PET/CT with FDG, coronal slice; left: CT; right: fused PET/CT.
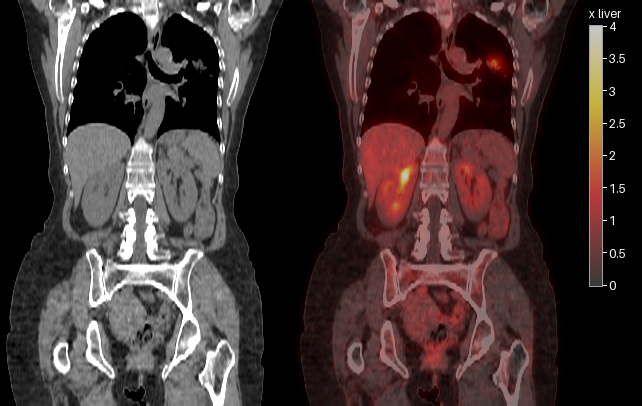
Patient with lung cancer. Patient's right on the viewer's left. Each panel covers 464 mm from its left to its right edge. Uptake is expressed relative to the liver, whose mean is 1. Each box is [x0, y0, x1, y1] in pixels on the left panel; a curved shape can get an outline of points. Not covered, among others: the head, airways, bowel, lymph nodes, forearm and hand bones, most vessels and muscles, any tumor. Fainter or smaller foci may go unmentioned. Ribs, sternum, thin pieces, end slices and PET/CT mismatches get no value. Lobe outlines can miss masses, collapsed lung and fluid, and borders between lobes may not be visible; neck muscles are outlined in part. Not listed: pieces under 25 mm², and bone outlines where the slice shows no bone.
The plane lies in the middle of the trunk.
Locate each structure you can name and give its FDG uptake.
On this slice:
Left adrenal gland: [159, 150, 162, 155]
Left kidney: [157, 159, 197, 221]; mean uptake 0.9 times the liver's
Right kidney: [82, 162, 123, 227]; mean uptake 1.4 times the liver's
Liver: [67, 125, 129, 208]; mean uptake on this slice 1.1 times the whole liver's mean
Left lower lobe: [157, 87, 219, 140]; mean uptake 0.3 times the liver's
Right lower lobe: [67, 75, 143, 143] and [127, 72, 145, 96]; mean uptake 0.3 times the liver's
Left upper lobe: [161, 16, 219, 90]; mean uptake 0.3 times the liver's
Right upper lobe: [77, 12, 145, 83]; mean uptake 0.3 times the liver's
Pancreas: [184, 159, 194, 168]
Spleen: [182, 131, 220, 177] and [168, 147, 182, 161]; mean uptake 0.7 times the liver's
Stomach: [160, 131, 185, 146]
Aorta: [144, 100, 164, 140] and [156, 47, 170, 61]; mean uptake 0.7 times the liver's
Pulmonary artery: [165, 66, 178, 74]; mean uptake 0.7 times the liver's
Right gluteus maximus: [40, 281, 67, 374]; mean uptake 0.3 times the liver's
Left gluteus medius: [193, 259, 236, 343]; mean uptake 0.3 times the liver's
Right gluteus medius: [72, 256, 89, 308]; mean uptake 0.3 times the liver's
Left gluteus minimus: [198, 315, 213, 336]
Left psoas: [156, 184, 168, 224]
Right psoas: [116, 187, 125, 211]
Left ilium, acetabulum and ischium: outline 188,250 201,250 203,253 201,258 198,258 193,265 188,281 191,314 197,322 200,339 197,340 192,352 177,361 166,375 165,380 163,380 163,365 173,361 176,340 179,336 183,318 182,309 179,308 174,299 171,299 176,283 176,265 183,261; mean uptake 0.5 times the liver's
Right hip bone: [86, 322, 113, 377]; mean uptake 0.6 times the liver's
Right ilium: [86, 250, 105, 305]; mean uptake 0.8 times the liver's
Sacrum: [103, 262, 175, 299]; mean uptake 0.7 times the liver's
Left clavicle: [198, 3, 208, 11]
Right clavicle: [89, 0, 102, 5]
Left femur: [200, 340, 234, 405]; mean uptake 0.3 times the liver's
Right femur: [54, 344, 69, 374]
Left humerus: [228, 0, 253, 24]; mean uptake 0.2 times the liver's
Right humerus: [50, 0, 72, 18]; mean uptake 0.2 times the liver's
Left scapula: [227, 69, 238, 105] and [228, 19, 241, 30] and [215, 3, 220, 15]
Right scapula: outline 73,6 75,15 67,31 63,50 61,66 62,99 59,99 56,96 55,74 59,43 58,19 65,19 66,16 69,16 and [81, 3, 88, 11]; mean uptake 0.5 times the liver's
Vertebrae (parts of 10 levels): [133, 0, 157, 5] and [141, 6, 157, 18] and [146, 19, 156, 27] and [134, 137, 148, 149] and [128, 153, 152, 165] and [126, 169, 154, 186] and [128, 191, 153, 202] and [119, 209, 134, 227] and [146, 209, 157, 224] and [121, 225, 135, 246] and [145, 225, 164, 246] and [117, 240, 132, 255] and [147, 240, 170, 258]; mean uptake 0.7 times the liver's
Right ribs: [110, 6, 123, 15] and [134, 6, 140, 11] and [92, 22, 98, 30] and [83, 34, 87, 43] and [76, 47, 81, 55] and [73, 62, 77, 71] and [71, 78, 75, 86] and [69, 94, 72, 105] and [65, 116, 69, 124] and [63, 137, 66, 146] and [64, 166, 66, 174] and [70, 191, 71, 196]
Left ribs: [182, 12, 192, 21] and [204, 28, 211, 33] and [215, 37, 219, 46] and [218, 50, 223, 55] and [220, 62, 224, 71] and [218, 78, 222, 86] and [217, 97, 221, 105] and [217, 119, 221, 130] and [220, 144, 224, 152] and [219, 175, 222, 183]
On PET there is increased uptake at [100, 203, 102, 208] and [105, 166, 117, 193], in or next to the right kidney (brightest of these: peak above 4 times the liver's mean, the top of the scale).
Focal uptake in the left lung field, in or next to the left upper lobe, at [195, 56, 206, 68]: peak uptake 2.1 times the liver's mean.